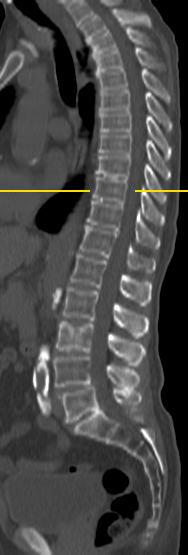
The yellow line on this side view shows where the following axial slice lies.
Level: T10.
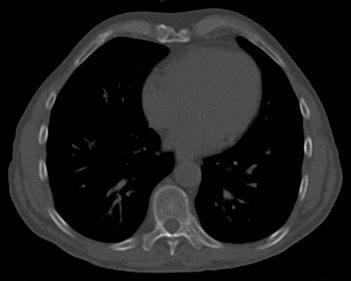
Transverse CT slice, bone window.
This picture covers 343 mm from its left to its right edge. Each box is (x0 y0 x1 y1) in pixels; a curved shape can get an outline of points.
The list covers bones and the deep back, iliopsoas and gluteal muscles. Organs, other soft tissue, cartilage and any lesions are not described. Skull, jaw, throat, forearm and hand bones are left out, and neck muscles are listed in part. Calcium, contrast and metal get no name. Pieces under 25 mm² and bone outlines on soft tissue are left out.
| Structure | Location |
|---|---|
| part of T9 | (167 240 178 254) |
| T10 | (142 186 201 250) |
| left rib 5 | (252 35 283 66) |
| left rib 6 | (300 98 309 119) |
| left rib 7 | (304 138 311 157) |
| left rib 8 | (300 175 306 200) |
| left rib 9 | (256 228 288 248) |
| left rib 10 | outline 193,217 198,226 209,237 221,244 221,247 210,247 201,241 190,226 |
| right rib 5 | (75 32 108 66) |
| right rib 6 | (46 92 55 108) |
| right rib 7 | (39 126 48 143) |
| right rib 8 | (39 160 46 180) |
| right rib 9 | (49 209 74 236) |
| right rib 10 | (112 238 136 250) |
| sternum | (162 28 188 41) |
| left paraspinal muscles | (176 243 226 263) |
| right paraspinal muscles | (127 243 168 262) |